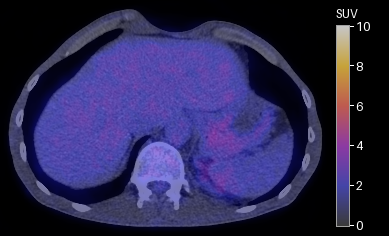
FDG PET/CT, axial view; PET fused with CT.
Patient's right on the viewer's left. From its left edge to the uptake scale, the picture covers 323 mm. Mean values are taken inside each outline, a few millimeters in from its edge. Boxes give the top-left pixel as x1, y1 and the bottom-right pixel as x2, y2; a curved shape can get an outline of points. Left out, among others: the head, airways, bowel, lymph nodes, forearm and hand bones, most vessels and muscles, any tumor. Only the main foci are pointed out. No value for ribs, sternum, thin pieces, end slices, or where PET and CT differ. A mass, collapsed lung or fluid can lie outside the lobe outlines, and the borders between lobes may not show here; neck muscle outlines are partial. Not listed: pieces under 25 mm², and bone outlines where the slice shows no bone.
Level of the lung bases and upper abdomen.
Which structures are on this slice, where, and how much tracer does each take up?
| Structure | Location | Uptake |
|---|---|---|
| liver | x1=34 y1=36 x2=244 y2=188 | SUVmean about 2.3 |
| left lower lobe | outline 251,78 265,82 290,79 306,107 307,125 303,158 297,172 277,194 255,203 256,199 272,192 287,175 293,163 296,132 287,108 259,94 | SUVmean about 0.4, well below the liver |
| right lower lobe | outline 102,36 110,38 87,55 75,71 47,95 30,132 33,158 39,171 74,192 98,189 120,178 127,171 134,147 144,138 136,150 129,178 121,191 100,200 79,203 51,191 34,174 27,157 22,122 31,90 42,75 | SUVmean about 0.5, well below the liver |
| right middle lobe | x1=104 y1=30 x2=118 y2=37 | - |
| left upper lobe | x1=247 y1=48 x2=289 y2=81 | - |
| spleen | x1=208 y1=133 x2=292 y2=197 | SUVmean about 2.0, similar to the liver |
| stomach | x1=194 y1=93 x2=270 y2=157 | SUVmean about 2.2, similar to the liver |
| aorta | x1=165 y1=119 x2=190 y2=143 | SUVmean about 2.2, similar to the liver |
| inferior vena cava | x1=133 y1=116 x2=149 y2=127 | - |
| left deep back muscles | x1=164 y1=199 x2=224 y2=223 | SUVmean about 0.8 |
| right deep back muscles | x1=99 y1=198 x2=155 y2=221 | SUVmean about 0.7 |
| vertebra | x1=133 y1=142 x2=183 y2=208 | SUVmean about 2.1 |
| right ribs | x1=28 y1=76 x2=38 y2=89 and x1=16 y1=110 x2=23 y2=124 and x1=20 y1=141 x2=26 y2=160 and x1=36 y1=181 x2=49 y2=194 and x1=73 y1=202 x2=89 y2=211 | - |
| left ribs | x1=302 y1=90 x2=309 y2=106 and x1=308 y1=127 x2=313 y2=140 and x1=302 y1=153 x2=309 y2=169 and x1=279 y1=184 x2=290 y2=197 and x1=237 y1=205 x2=255 y2=211 | - |